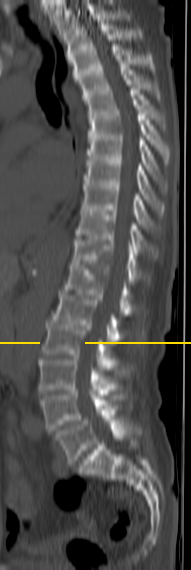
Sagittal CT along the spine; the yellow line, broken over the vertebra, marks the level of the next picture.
Level: L2.
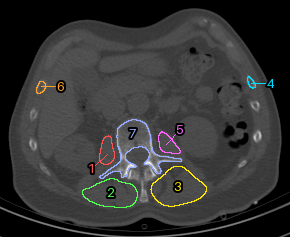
CT, axial slice, bone window.
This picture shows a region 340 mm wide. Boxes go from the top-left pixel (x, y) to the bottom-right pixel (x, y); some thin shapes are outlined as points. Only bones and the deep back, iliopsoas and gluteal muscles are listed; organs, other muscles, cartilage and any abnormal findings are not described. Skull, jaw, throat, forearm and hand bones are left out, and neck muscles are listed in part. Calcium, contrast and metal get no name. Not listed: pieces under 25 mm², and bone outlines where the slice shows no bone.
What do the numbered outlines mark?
1: right psoas
2: right deep back muscles
3: left deep back muscles
4: left 8th rib
5: left psoas
6: right 8th rib
7: L2 vertebra
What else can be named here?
Part of L1: (140, 167) to (155, 202) and (128, 170) to (138, 179)
Left 9th rib: (251, 102) to (259, 111)
Left 10th rib: (254, 131) to (261, 142)
Left 11th rib: (239, 161) to (245, 167)
Right 9th rib: (30, 109) to (36, 120)
Right 10th rib: (30, 139) to (35, 150)
Right 11th rib: (40, 165) to (52, 177)